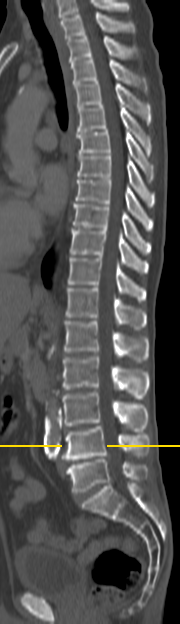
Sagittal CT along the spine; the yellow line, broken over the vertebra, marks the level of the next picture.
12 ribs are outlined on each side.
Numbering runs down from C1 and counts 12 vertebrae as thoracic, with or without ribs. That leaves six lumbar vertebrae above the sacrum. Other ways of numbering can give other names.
Level: L5.
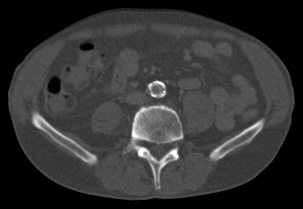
Axial CT, bone window.
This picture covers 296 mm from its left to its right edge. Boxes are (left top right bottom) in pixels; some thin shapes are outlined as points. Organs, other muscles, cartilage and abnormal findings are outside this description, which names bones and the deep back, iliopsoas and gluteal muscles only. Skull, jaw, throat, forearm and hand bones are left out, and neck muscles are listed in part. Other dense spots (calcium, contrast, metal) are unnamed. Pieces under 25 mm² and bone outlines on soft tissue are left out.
On this slice:
- L5 vertebra: (124 107 183 188)
- Left ilium: outline 261,119 264,119 263,129 251,141 210,161 210,153 215,148
- Right ilium: outline 32,110 37,111 50,127 91,153 97,162 87,164 35,127 30,121
- Left deep back muscles: (163 157 208 193)
- Right deep back muscles: (98 155 150 193)
- Right gluteus medius: (54 143 68 153)
- Left psoas: (183 92 211 131)
- Right psoas: (91 101 121 133)
- Right iliacus: (75 137 85 144)